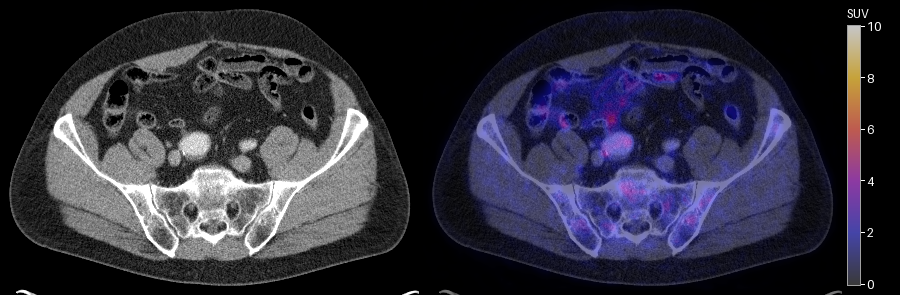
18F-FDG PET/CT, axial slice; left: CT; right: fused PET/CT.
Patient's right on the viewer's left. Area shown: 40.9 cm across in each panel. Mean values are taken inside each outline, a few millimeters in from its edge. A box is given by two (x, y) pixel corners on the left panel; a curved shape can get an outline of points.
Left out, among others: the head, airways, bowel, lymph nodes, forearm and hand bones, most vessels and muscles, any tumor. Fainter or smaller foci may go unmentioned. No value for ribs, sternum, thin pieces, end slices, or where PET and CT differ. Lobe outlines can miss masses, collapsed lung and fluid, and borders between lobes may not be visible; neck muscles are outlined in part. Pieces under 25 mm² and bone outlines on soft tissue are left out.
The slice passes through the pelvis.
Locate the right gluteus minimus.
At (61, 144)-(81, 163).
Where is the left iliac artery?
At (199, 60)-(215, 77) and (242, 140)-(257, 148).
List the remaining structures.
Right iliopsoas muscle: (79, 126)-(163, 182); mean SUV 0.7
Left iliac vein: (233, 157)-(252, 171)
Right iliac bone: outline (65, 114) (70, 114) (87, 154) (99, 167) (127, 183) (149, 186) (155, 211) (177, 238) (174, 256) (168, 256) (148, 239) (135, 209) (121, 189) (99, 176) (56, 136) (56, 121); mean SUV 1.7
Right paraspinal muscles: (181, 238)-(207, 257); mean SUV 1.3
Left gluteus maximus: (265, 209)-(364, 256); mean SUV 0.7
Left paraspinal muscles: (218, 238)-(243, 259); mean SUV 1.0
Right iliac vein: (168, 151)-(180, 165)
Left iliopsoas muscle: (261, 114)-(343, 177); mean SUV 0.8
Right gluteus medius: (45, 143)-(137, 227); mean SUV 1.0
Left iliac bone: outline (349, 107) (366, 118) (363, 131) (340, 159) (292, 195) (275, 233) (257, 251) (250, 253) (245, 245) (245, 235) (272, 200) (275, 181) (298, 180) (328, 160) (338, 148); mean SUV 2.0
Right iliac artery: (181, 140)-(200, 154)
Left gluteus medius: (282, 137)-(374, 227); mean SUV 0.9
Right gluteus maximus: outline (61, 207) (83, 212) (140, 238) (149, 248) (149, 254) (142, 256) (76, 230) (62, 219); mean SUV 0.7
Sacrum: (152, 167)-(272, 245); mean SUV 1.8